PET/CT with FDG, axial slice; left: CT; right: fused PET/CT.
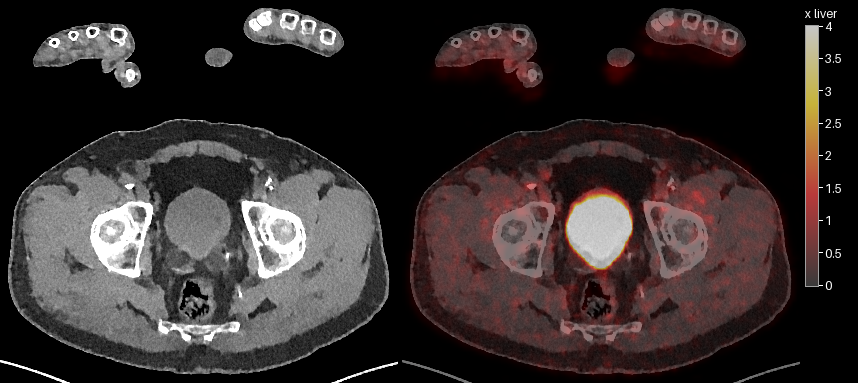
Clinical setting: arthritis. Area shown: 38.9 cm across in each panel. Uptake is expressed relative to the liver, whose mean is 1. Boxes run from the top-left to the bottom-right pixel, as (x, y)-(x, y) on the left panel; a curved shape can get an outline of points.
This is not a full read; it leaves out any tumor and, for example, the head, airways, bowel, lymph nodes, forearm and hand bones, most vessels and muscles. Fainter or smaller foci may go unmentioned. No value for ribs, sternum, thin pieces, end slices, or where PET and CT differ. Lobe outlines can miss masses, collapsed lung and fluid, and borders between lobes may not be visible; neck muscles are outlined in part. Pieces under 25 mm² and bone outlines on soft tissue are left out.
The slice passes through the pelvis.
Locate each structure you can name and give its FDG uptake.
Structures:
Urinary bladder: (164, 187)-(229, 252); peak over 4 x liver, where the scale ends
Left external iliac or femoral artery: (266, 178)-(278, 189)
Right external iliac or femoral artery: (120, 175)-(133, 187)
Left external iliac or femoral vein: (253, 182)-(265, 198)
Right external iliac or femoral vein: (136, 184)-(148, 200)
Left gluteus maximus: outline (356, 278) (359, 278) (358, 292) (349, 304) (302, 331) (247, 349) (223, 343) (276, 308) (310, 301); mean uptake 0.3 times the liver's
Right gluteus maximus: outline (37, 271) (66, 292) (95, 296) (142, 316) (155, 327) (161, 336) (161, 344) (155, 349) (145, 349) (89, 331) (60, 317) (40, 300) (36, 289); mean uptake 0.3 times the liver's
Left gluteus medius: (286, 204)-(369, 294); mean uptake 0.3 times the liver's
Right gluteus medius: (25, 204)-(87, 292); mean uptake 0.4 times the liver's
Left gluteus minimus: outline (326, 204) (333, 207) (327, 243) (309, 269) (297, 272) (297, 265) (322, 220); mean uptake 0.3 times the liver's
Right gluteus minimus: (66, 219)-(104, 269); mean uptake 0.2 times the liver's
Left iliopsoas: (268, 175)-(321, 207); mean uptake 0.5 times the liver's
Right iliopsoas: (80, 176)-(127, 204); mean uptake 0.4 times the liver's
Left ilium and acetabulum: (241, 200)-(305, 279); mean uptake 0.3 times the liver's
Right ilium and acetabulum: (91, 200)-(153, 277); mean uptake 0.2 times the liver's
Sacrum: (160, 321)-(239, 340)
Left femur: (277, 223)-(292, 239)
Right femur: (103, 223)-(120, 240)
On PET there is increased uptake at (164, 194)-(230, 269), in or next to the urinary bladder (peak over 4 x liver, where the scale ends).